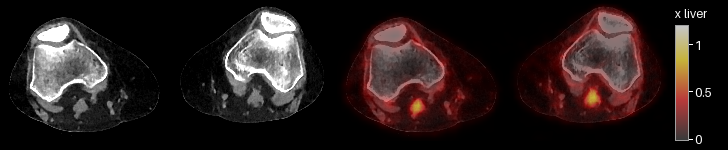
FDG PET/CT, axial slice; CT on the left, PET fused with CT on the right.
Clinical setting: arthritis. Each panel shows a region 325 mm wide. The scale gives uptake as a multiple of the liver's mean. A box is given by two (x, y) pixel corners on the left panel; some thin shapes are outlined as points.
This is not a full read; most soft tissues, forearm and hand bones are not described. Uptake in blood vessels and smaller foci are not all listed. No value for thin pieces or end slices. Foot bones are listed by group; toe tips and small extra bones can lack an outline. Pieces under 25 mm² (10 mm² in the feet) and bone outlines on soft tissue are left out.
Knee region.
On this slice:
- Left femur: (226, 29)-(303, 91); mean uptake 0.1 times the liver's
- Right femur: (31, 40)-(107, 102); mean uptake 0.1 times the liver's
- Left patella: (260, 11)-(296, 33); mean uptake 0.1 times the liver's
- Right patella: (36, 23)-(70, 42); mean uptake 0.1 times the liver's